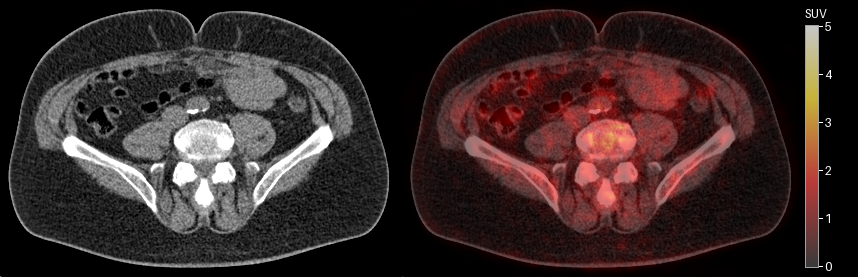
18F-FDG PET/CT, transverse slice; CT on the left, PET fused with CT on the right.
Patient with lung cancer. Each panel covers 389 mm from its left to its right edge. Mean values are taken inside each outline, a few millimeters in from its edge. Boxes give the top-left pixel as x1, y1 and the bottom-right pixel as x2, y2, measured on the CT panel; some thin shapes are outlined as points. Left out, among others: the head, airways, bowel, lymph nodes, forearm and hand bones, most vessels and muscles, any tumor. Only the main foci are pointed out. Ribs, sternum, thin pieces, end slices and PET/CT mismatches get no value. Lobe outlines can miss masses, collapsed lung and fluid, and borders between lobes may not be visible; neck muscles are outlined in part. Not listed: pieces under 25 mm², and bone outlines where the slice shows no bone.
Level of the iliac crests.
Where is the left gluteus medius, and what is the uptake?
At x1=272 y1=157 x2=320 y2=195; SUVmean about 0.5.
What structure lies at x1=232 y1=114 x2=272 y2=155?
Left psoas, SUVmean about 1.1.
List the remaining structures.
Vertebrae (parts of two levels): x1=174 y1=119 x2=233 y2=149 and x1=188 y1=156 x2=201 y2=158 and x1=173 y1=162 x2=192 y2=184 and x1=216 y1=162 x2=235 y2=180 and x1=245 y1=162 x2=258 y2=171 and x1=151 y1=164 x2=162 y2=171 and x1=180 y1=170 x2=195 y2=184 and x1=213 y1=170 x2=227 y2=181 and x1=202 y1=181 x2=205 y2=187 and x1=196 y1=190 x2=212 y2=200 and x1=197 y1=193 x2=209 y2=204; SUVmean about 1.8
Right gluteus medius: outline 76,160 111,168 134,188 138,198 135,201 125,198 85,175 76,169; SUVmean about 0.7
Left deep back muscles: x1=215 y1=187 x2=249 y2=229; SUVmean about 0.8
Right deep back muscles: x1=159 y1=183 x2=197 y2=229; SUVmean about 0.9
Right psoas: x1=124 y1=122 x2=169 y2=156; SUVmean about 0.8
Left common iliac artery: x1=199 y1=100 x2=209 y2=112
Right ilium: outline 67,135 75,136 107,158 136,170 155,193 156,212 151,211 142,196 118,172 68,155 62,149 62,141; SUVmean about 1.1
Inferior vena cava: x1=162 y1=105 x2=186 y2=126; SUVmean about 1.3
Left ilium: outline 325,124 333,132 330,143 294,164 254,207 254,190 266,172 295,152; SUVmean about 1.1
Right common iliac artery: x1=187 y1=103 x2=195 y2=112